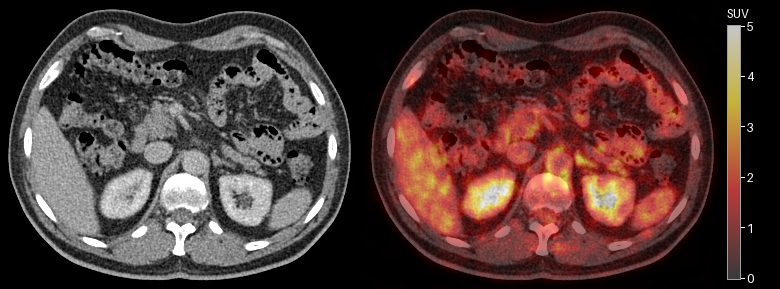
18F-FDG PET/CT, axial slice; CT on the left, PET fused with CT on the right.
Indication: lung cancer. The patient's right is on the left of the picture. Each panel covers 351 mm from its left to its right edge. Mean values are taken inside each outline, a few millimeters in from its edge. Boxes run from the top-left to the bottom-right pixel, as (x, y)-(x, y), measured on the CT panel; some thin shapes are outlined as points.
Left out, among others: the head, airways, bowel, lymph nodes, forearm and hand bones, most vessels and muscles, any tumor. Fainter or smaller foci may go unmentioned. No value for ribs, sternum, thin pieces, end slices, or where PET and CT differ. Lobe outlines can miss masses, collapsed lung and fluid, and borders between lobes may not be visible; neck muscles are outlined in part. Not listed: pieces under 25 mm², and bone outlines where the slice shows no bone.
Abdominal level.
[{"structure": "left adrenal gland", "location": "(212, 154)-(233, 165)"}, {"structure": "left kidney", "location": "(220, 174)-(271, 225)", "uptake": "SUVmean 2.8, above the liver"}, {"structure": "right kidney", "location": "(100, 168)-(153, 217)", "uptake": "SUVmean 3.6, above the liver"}, {"structure": "liver", "location": "(32, 106)-(99, 234)", "uptake": "SUVmean 2.3"}, {"structure": "pancreas", "location": "(141, 102)-(174, 137) and outline (221, 145) (229, 146) (244, 157) (256, 160) (263, 173) (257, 173) (244, 167) (240, 162) (232, 161) (224, 154)", "uptake": "SUVmean 1.8, below the liver"}, {"structure": "spleen", "location": "(269, 189)-(311, 228)", "uptake": "SUVmean 2.2, similar to the liver"}, {"structure": "aorta", "location": "(181, 149)-(208, 173)", "uptake": "SUVmean 1.8, below the liver"}, {"structure": "inferior vena cava", "location": "(144, 142)-(173, 162)", "uptake": "SUVmean 1.7, below the liver"}, {"structure": "left deep back muscles", "location": "(186, 232)-(242, 262)", "uptake": "SUVmean 1.1"}, {"structure": "right deep back muscles", "location": "(117, 228)-(173, 261)", "uptake": "SUVmean 0.9"}, {"structure": "vertebrae (parts of two levels)", "location": "(164, 174)-(205, 193) and (167, 223)-(194, 254)"}, {"structure": "right ribs", "location": "(41, 63)-(57, 87) and (24, 128)-(31, 154) and (37, 194)-(54, 219) and (132, 226)-(147, 236) and (83, 237)-(103, 245)"}, {"structure": "left ribs", "location": "(311, 82)-(323, 102) and (329, 135)-(336, 157) and (306, 198)-(323, 221) and (209, 221)-(222, 233) and (247, 242)-(268, 248)"}]
Increased uptake in or close to the left kidney lies at (226, 184)-(254, 209); peak above SUV 5, the top of the scale. On PET there is increased uptake at (113, 182)-(145, 208), in or next to the right kidney (peak above SUV 5, the top of the scale).